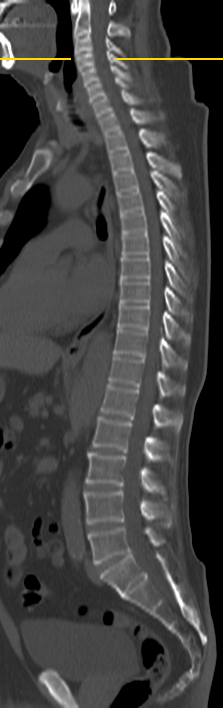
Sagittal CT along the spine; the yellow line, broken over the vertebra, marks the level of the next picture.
The line crosses the C4 vertebral body.
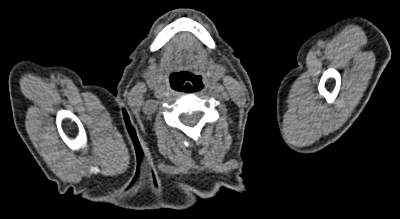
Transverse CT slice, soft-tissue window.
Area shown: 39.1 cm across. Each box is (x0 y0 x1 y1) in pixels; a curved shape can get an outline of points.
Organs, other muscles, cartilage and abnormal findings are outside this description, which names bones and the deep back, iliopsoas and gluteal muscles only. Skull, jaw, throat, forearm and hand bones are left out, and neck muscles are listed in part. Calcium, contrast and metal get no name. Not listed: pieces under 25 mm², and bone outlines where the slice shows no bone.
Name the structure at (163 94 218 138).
C4 vertebra.
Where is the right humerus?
At (56 109 85 148).
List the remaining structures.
Left humerus: (319 67 340 102)